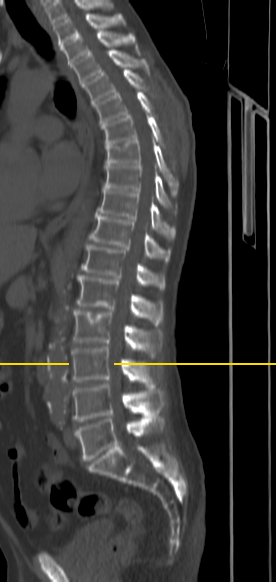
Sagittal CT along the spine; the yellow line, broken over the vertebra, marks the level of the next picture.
The slice is at L3.
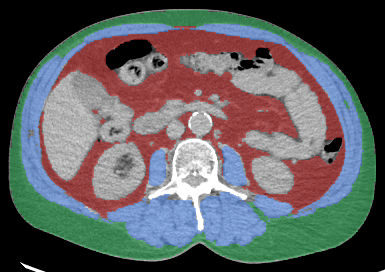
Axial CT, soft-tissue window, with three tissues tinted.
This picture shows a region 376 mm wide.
Cross-sectional areas at the third lumbar vertebra:
Blue: skeletal muscle, 153 cm²
Green: subcutaneous fat, 149 cm²
Red: visceral fat, 179 cm²